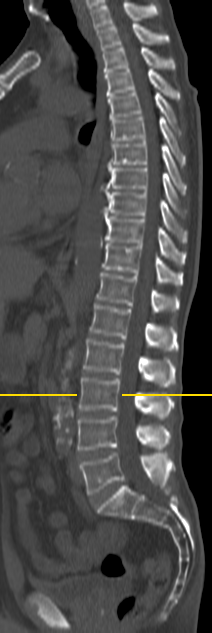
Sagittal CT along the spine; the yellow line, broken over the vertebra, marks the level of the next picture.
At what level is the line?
Level: L3.
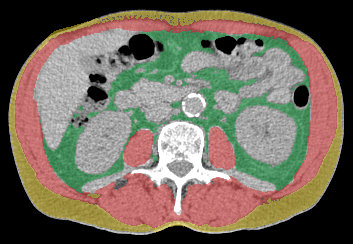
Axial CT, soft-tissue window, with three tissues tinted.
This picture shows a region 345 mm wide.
Body composition at L3:
Red: skeletal muscle, 164 cm²
Yellow: subcutaneous fat, 77 cm²
Green: visceral fat, 99 cm²